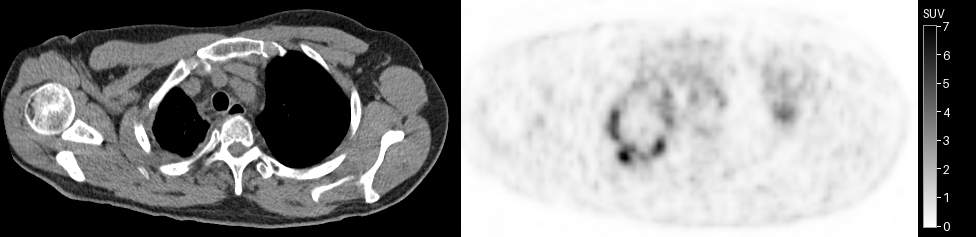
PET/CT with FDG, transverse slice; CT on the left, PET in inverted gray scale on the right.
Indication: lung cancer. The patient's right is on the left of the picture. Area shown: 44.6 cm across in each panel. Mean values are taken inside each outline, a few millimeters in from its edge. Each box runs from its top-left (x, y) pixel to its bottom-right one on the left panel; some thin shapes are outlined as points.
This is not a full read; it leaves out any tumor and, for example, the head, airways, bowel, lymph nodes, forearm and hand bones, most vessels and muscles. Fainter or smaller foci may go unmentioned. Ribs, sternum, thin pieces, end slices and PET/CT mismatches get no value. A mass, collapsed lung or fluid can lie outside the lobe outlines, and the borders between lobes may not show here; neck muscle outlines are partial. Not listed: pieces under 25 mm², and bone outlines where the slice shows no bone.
Thoracic level.
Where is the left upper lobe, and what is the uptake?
At (257, 53) to (350, 143) and (329, 77) to (336, 86); SUVmean 0.5.
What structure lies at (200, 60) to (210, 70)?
Right clavicle.
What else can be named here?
Left ribs: (303, 45) to (326, 69) and (350, 92) to (359, 133) and outline (261, 153) (286, 168) (300, 171) (319, 168) (343, 156) (334, 168) (325, 173) (297, 177) (271, 170)
Left deep back muscles: (244, 167) to (274, 194); SUVmean 0.6
Vertebrae (parts of two levels): outline (237, 116) (247, 121) (253, 143) (248, 146) (234, 140) (225, 151) (235, 159) (248, 152) (256, 153) (256, 157) (240, 172) (239, 194) (235, 192) (234, 172) (227, 161) (217, 158) (206, 163) (221, 149) (223, 125) and (257, 162) to (270, 177); SUVmean 1.4
Right deep back muscles: (195, 164) to (233, 192); SUVmean 0.7
Right ribs: outline (181, 61) (187, 70) (186, 75) (170, 88) (157, 106) (152, 107) (152, 100) and (135, 126) to (151, 150) and (204, 132) to (218, 151) and (161, 155) to (199, 174)
Right humerus: (24, 83) to (74, 135); SUVmean 0.3
Left scapula: outline (388, 130) (399, 130) (403, 137) (387, 147) (374, 174) (371, 187) (378, 195) (376, 200) (366, 200) (361, 182) (357, 180) (342, 181) (321, 192) (316, 199) (314, 197) (316, 188) (332, 184) (343, 175) (363, 174) (375, 162) (381, 138); SUVmean 0.5
Right upper lobe: (154, 88) to (208, 155); SUVmean 1.0 outside the foci
Right scapula: (61, 118) to (102, 145) and (55, 151) to (84, 180) and (138, 168) to (147, 177); SUVmean 0.8
Sternum: (199, 37) to (263, 61)
Left lower lobe: (261, 132) to (337, 166); SUVmean 0.5
A focus of increased uptake lies at the edge of the right upper lobe, at (156, 142) to (175, 164); peak above SUV 7, the top of the scale. Focal uptake at the edge of the right upper lobe, at (190, 138) to (204, 156): peak SUV 6.2 in this picture. Focal uptake at the edge of the right upper lobe, at (147, 109) to (159, 140): peak SUV 5.3 in this picture. A focus of increased uptake lies in the left lung field, at (316, 107) to (330, 120); peak SUV 4.2 in this picture. Focal uptake in the chest, right of the midline, next to the right upper lobe, at (205, 116) to (210, 124): peak SUV 3.8 in this picture.